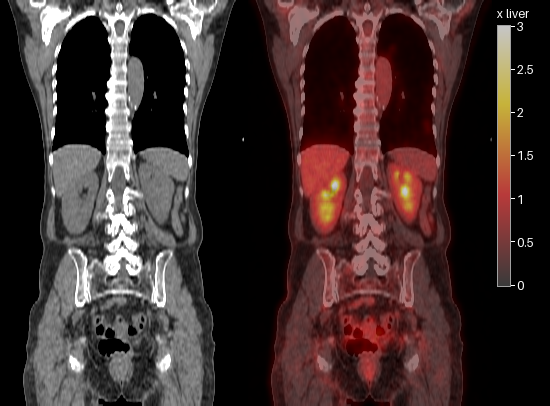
18F-FDG PET/CT, coronal reformat; left: CT; right: fused PET/CT.
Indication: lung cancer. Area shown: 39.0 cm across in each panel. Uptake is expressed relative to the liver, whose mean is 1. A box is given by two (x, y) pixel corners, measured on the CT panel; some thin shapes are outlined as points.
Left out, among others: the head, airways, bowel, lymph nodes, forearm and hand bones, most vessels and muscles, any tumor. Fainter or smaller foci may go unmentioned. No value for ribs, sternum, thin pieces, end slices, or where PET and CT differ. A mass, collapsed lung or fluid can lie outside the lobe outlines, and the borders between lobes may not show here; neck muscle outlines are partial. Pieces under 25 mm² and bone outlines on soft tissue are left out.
The plane lies in the back part of the trunk.
[{"structure": "left kidney", "location": "(138, 162)-(173, 221)", "uptake": "mean uptake 1.4 times the liver's"}, {"structure": "right kidney", "location": "(62, 172)-(97, 233)", "uptake": "mean uptake 1.4 times the liver's"}, {"structure": "liver", "location": "(53, 144)-(100, 196)", "uptake": "here 1.1 times the whole liver's mean"}, {"structure": "left lower lobe", "location": "(130, 50)-(187, 155)", "uptake": "mean uptake 0.3 times the liver's"}, {"structure": "right lower lobe", "location": "(53, 53)-(110, 152)", "uptake": "mean uptake 0.3 times the liver's"}, {"structure": "left upper lobe", "location": "(130, 12)-(184, 71)", "uptake": "mean uptake 0.2 times the liver's"}, {"structure": "right upper lobe", "location": "(58, 16)-(109, 61)", "uptake": "mean uptake 0.2 times the liver's"}, {"structure": "spleen", "location": "(141, 147)-(187, 180)", "uptake": "mean uptake 0.7 times the liver's"}, {"structure": "aorta", "location": "(128, 59)-(143, 108)", "uptake": "mean uptake 0.7 times the liver's"}, {"structure": "left deep back muscles", "location": "(123, 0)-(136, 11) and (136, 219)-(144, 224) and (138, 234)-(143, 239)", "uptake": "mean uptake 0.4 times the liver's"}, {"structure": "right deep back muscles", "location": "(100, 0)-(114, 15) and (96, 237)-(104, 243)", "uptake": "mean uptake 0.4 times the liver's"}, {"structure": "left gluteus maximus", "location": "(173, 290)-(203, 405)", "uptake": "mean uptake 0.3 times the liver's"}, {"structure": "right gluteus maximus", "location": "(33, 290)-(63, 405)", "uptake": "mean uptake 0.3 times the liver's"}, {"structure": "left gluteus medius", "location": "(166, 259)-(181, 311)", "uptake": "mean uptake 0.3 times the liver's"}, {"structure": "right gluteus medius", "location": "(55, 253)-(75, 314)", "uptake": "mean uptake 0.3 times the liver's"}, {"structure": "right psoas", "location": "(101, 178)-(105, 193)"}, {"structure": "left ilium", "location": "(153, 250)-(172, 305)", "uptake": "mean uptake 0.5 times the liver's"}, {"structure": "left ischium", "location": "(157, 353)-(170, 371)"}, {"structure": "right ilium", "location": "(68, 250)-(88, 305)", "uptake": "mean uptake 0.6 times the liver's"}, {"structure": "right ischium", "location": "(70, 356)-(83, 371)"}, {"structure": "sacrum", "location": "(86, 259)-(154, 302)", "uptake": "mean uptake 0.5 times the liver's"}, {"structure": "left clavicle", "location": "(167, 0)-(176, 5)"}, {"structure": "left humerus", "location": "(193, 0)-(216, 15)", "uptake": "mean uptake 0.1 times the liver's"}, {"structure": "right humerus", "location": "(30, 0)-(45, 8)"}, {"structure": "left scapula", "location": "(171, 0)-(203, 40)", "uptake": "mean uptake 0.4 times the liver's"}, {"structure": "right scapula", "location": "(40, 6)-(69, 46)", "uptake": "mean uptake 0.3 times the liver's"}, {"structure": "vertebrae (parts of 16 levels)", "location": "(117, 3)-(121, 11) and (100, 9)-(137, 21) and (109, 22)-(128, 40) and (111, 41)-(126, 55) and (111, 56)-(126, 68) and (111, 69)-(125, 83) and (110, 84)-(126, 96) and (108, 97)-(127, 111) and (106, 112)-(129, 127) and (107, 128)-(131, 143) and (106, 147)-(131, 168) and (124, 166)-(129, 177) and (108, 169)-(113, 180) and (106, 187)-(113, 202) and (123, 187)-(139, 202) and outline (108, 203) (110, 203) (112, 215) (116, 215) (117, 212) (121, 212) (124, 215) (126, 221) (129, 222) (131, 233) (125, 233) (120, 221) (116, 233) (112, 233) (111, 218) (96, 218) (97, 212) (106, 211) and (129, 203)-(135, 214) and (125, 206)-(127, 214) and (132, 222)-(137, 230) and (105, 225)-(110, 233) and (109, 231)-(135, 252) and (105, 244)-(109, 249) and (135, 244)-(137, 249) and (110, 247)-(135, 264)", "uptake": "mean uptake 0.6 times the liver's"}, {"structure": "right ribs", "location": "outline (91, 9) (94, 12) (94, 15) (86, 15) (85, 18) (80, 18) (79, 21) (75, 21) (72, 27) (68, 27) (66, 30) (67, 25) (69, 24) (69, 22) (72, 21) (72, 19) (76, 19) (77, 16) (81, 16) (82, 12) (90, 12) and (104, 22)-(109, 30) and (55, 47)-(59, 55) and (53, 66)-(56, 74) and (53, 78)-(55, 90) and (53, 94)-(55, 102) and (53, 106)-(56, 115) and (51, 128)-(53, 140) and (49, 153)-(52, 165) and (52, 187)-(53, 196)"}, {"structure": "left ribs", "location": "(141, 9)-(153, 15) and (163, 16)-(176, 30) and (129, 25)-(132, 30) and (181, 41)-(186, 52) and (185, 59)-(189, 68) and (186, 75)-(189, 83) and (184, 87)-(187, 96) and (183, 103)-(186, 115) and (185, 125)-(187, 136) and (188, 156)-(191, 165) and (185, 187)-(188, 196)"}]
On PET there is increased uptake at (153, 184)-(160, 199), in or next to the left kidney (peak over 3 x liver, where the scale ends). Increased uptake in or close to the right kidney lies at (74, 206)-(82, 208), (75, 181)-(91, 199) and (78, 215)-(80, 218); brightest of these: peak over 3 x liver, where the scale ends.